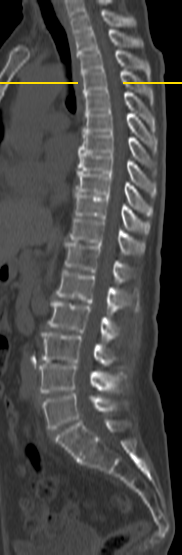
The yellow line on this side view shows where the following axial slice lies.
Level: T4.
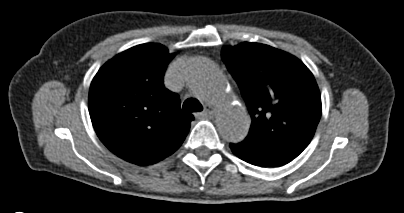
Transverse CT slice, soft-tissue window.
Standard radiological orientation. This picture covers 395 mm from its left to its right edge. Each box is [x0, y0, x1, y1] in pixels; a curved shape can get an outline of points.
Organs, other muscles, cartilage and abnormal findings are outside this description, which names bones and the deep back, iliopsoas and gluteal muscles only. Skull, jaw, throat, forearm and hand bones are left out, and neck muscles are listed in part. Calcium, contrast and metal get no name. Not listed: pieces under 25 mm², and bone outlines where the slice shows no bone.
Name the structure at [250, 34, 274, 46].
Left 2nd rib.
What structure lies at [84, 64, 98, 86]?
Right 3rd rib.
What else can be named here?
Left deep back muscles: [209, 169, 240, 189]
Right scapula: outline 58,128 69,130 74,148 82,157 99,170 118,177 120,181 115,183 111,176 93,168 77,156 71,142 55,133
Right deep back muscles: [164, 167, 197, 188]
Left 5th rib: outline 316,138 314,148 297,168 272,180 241,171 219,148 221,144 230,155 261,169 278,169 297,158
T4 vertebra: [187, 121, 220, 148] and [182, 155, 221, 181]
Left 3rd rib: [302, 56, 317, 75]
Left 4th rib: [321, 90, 328, 118]
Part of T5: [227, 165, 235, 171]
Sternum: [177, 26, 221, 47]
Right 4th rib: [81, 102, 98, 146]
Right 2nd rib: [118, 38, 148, 52]
Left scapula: outline 337,137 345,138 347,140 345,145 334,149 329,161 318,172 299,183 289,192 288,188 291,185 317,170 329,158 333,142